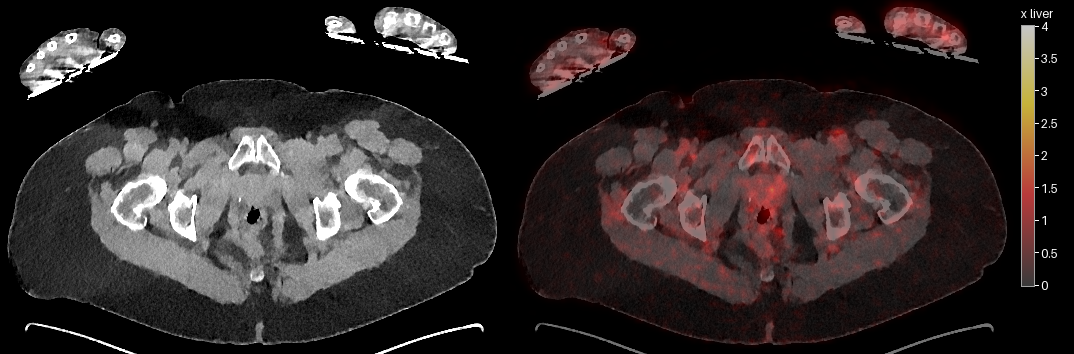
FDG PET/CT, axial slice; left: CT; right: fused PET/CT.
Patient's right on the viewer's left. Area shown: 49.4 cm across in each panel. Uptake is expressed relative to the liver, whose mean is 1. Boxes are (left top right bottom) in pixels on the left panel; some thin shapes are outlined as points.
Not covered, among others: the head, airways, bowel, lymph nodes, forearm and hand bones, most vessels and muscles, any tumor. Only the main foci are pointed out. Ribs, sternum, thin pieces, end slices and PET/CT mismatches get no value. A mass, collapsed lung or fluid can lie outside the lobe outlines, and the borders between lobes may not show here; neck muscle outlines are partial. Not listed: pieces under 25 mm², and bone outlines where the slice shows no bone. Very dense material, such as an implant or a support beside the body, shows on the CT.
The slice passes through the pelvis.
Structures:
Left gluteus maximus: outline 408,213 414,218 413,229 382,259 300,299 281,297 278,280 284,270 307,263 320,250 365,230 387,226; mean uptake 0.2 times the liver's
Right gluteus maximus: outline 103,226 142,233 196,253 217,269 236,276 242,284 240,299 223,302 171,275 126,259 104,240 101,235; mean uptake 0.3 times the liver's
Left iliopsoas: (341 149 367 168); mean uptake 0.2 times the liver's
Right iliopsoas: (143 149 171 171); mean uptake 0.2 times the liver's
Left ischium: (313 195 341 240); mean uptake 0.5 times the liver's
Left pubic body: (256 135 278 171); mean uptake 0.6 times the liver's
Right ischium: (169 195 195 240); mean uptake 0.5 times the liver's
Right hip bone: (229 135 254 170); mean uptake 0.8 times the liver's
Coccyx or lowest sacrum: (256 272 261 279)
Left femur: (345 169 403 222); mean uptake 0.2 times the liver's
Right femur: (110 175 166 230); mean uptake 0.2 times the liver's